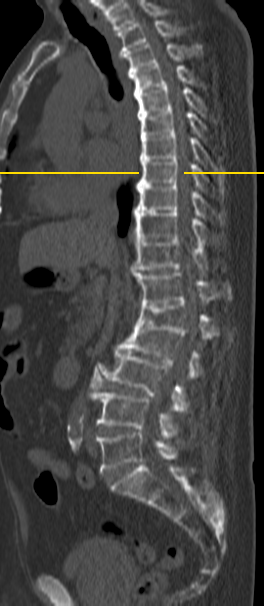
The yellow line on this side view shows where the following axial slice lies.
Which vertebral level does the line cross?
Level: T8.
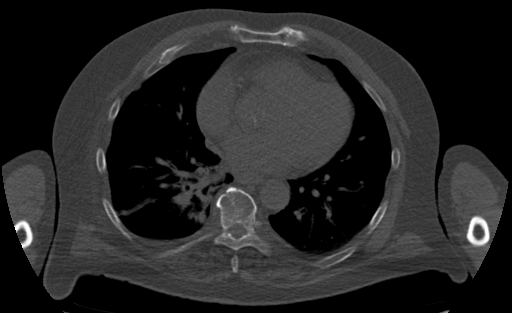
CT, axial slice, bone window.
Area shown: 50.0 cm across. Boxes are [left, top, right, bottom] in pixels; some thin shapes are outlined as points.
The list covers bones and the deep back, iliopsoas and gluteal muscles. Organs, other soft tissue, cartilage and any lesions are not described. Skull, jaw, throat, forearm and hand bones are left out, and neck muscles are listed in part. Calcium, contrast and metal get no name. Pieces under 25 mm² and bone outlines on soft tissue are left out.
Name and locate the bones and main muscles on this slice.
On this slice:
Part of T7: [232, 256, 237, 272]
T8 vertebra: [213, 188, 271, 255]
Left 5th rib: [365, 83, 385, 111]
Left 6th rib: [392, 148, 399, 168]
Left 7th rib: [368, 202, 387, 233]
Left 8th rib: [314, 248, 353, 267]
Right 5th rib: outline 173,46 182,47 176,52 167,53 165,55 169,58 168,62 150,76 144,76 146,69 159,60 166,49
Right 6th rib: [109, 100, 119, 119]
Right 7th rib: [97, 149, 105, 173]
Right 8th rib: [103, 199, 130, 239]
Right 9th rib: [180, 243, 192, 248]
Sternum: [238, 27, 284, 44]
Left humerus: [466, 215, 489, 248]
Right humerus: [15, 219, 32, 248]
Left deep back muscles: [241, 251, 294, 281]
Right deep back muscles: [177, 248, 228, 273]